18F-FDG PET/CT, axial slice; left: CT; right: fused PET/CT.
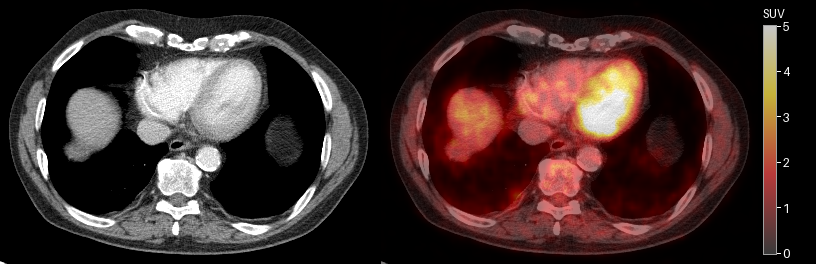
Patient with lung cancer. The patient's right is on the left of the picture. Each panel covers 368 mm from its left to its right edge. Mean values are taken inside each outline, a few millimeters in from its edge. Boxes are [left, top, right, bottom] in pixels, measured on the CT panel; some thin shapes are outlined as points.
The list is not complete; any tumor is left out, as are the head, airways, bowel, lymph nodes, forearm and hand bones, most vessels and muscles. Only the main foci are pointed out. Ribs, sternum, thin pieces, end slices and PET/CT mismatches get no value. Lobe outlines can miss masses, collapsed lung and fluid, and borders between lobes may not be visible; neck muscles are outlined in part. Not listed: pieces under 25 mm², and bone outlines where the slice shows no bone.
Lower chest and upper abdomen.
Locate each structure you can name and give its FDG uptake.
Anatomy and uptake:
Liver: [68, 90, 117, 146]; SUVmean 2.4
Left lower lobe: [210, 96, 325, 220]; SUVmean 0.5
Right lower lobe: [42, 90, 166, 213] and [112, 88, 124, 104]; SUVmean 0.7
Right middle lobe: [50, 36, 137, 93]; SUVmean 0.2
Left upper lobe: [262, 47, 320, 101]; SUVmean 0.2
Myocardium: outline 238,57 254,62 263,74 260,106 251,123 240,132 231,136 210,135 193,123 190,105 207,79 225,62; SUVmean 3.0
Right atrium: [136, 79, 181, 123]; SUVmean 1.9
Left ventricle: [201, 65, 257, 127]; SUVmean 4.9
Right ventricle: [155, 57, 229, 107]; SUVmean 1.6
Aorta: [196, 145, 220, 170]; SUVmean 1.3
Inferior vena cava: [138, 119, 171, 143]; SUVmean 1.3
Left deep back muscles: [182, 218, 229, 240]; SUVmean 1.0
Right deep back muscles: [122, 214, 171, 238]; SUVmean 0.8
Sternum: [180, 41, 199, 50]
Vertebrae (parts of two levels): [159, 159, 200, 197] and [156, 202, 200, 218] and [173, 222, 178, 233]; SUVmean 1.8
Right ribs: [53, 42, 81, 70] and [36, 99, 44, 129] and [38, 150, 47, 178] and [67, 207, 114, 226]
Left ribs: [313, 73, 331, 110] and [321, 134, 329, 167] and [287, 187, 314, 220] and [232, 224, 266, 233]